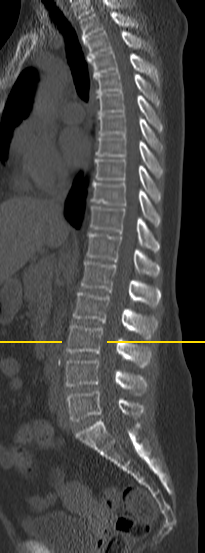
The yellow line on this side view shows where the following axial slice lies.
The line crosses the L3 vertebral body.
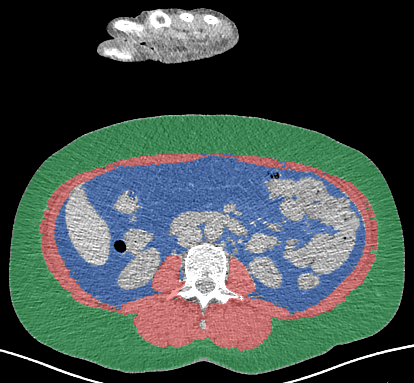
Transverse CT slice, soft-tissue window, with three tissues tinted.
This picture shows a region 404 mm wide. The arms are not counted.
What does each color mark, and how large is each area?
Blue: visceral fat, 191 cm²
Green: subcutaneous fat, 323 cm²
Red: skeletal muscle, 136 cm²